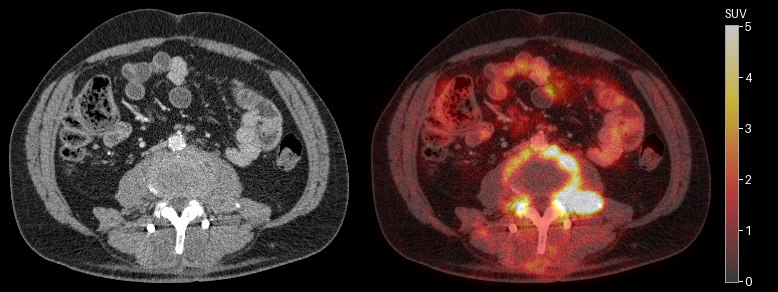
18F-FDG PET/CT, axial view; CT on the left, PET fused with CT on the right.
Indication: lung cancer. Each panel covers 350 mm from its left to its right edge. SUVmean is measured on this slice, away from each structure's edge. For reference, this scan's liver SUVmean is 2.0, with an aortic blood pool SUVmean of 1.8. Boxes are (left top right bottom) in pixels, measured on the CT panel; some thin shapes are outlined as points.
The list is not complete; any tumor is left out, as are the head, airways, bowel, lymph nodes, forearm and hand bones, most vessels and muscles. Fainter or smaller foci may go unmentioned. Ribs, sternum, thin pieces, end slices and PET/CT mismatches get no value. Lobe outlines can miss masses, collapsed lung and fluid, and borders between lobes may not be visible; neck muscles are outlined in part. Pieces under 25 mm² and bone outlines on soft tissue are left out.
The slice passes through the abdomen.
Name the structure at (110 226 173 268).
Right deep back muscles, SUVmean about 1.3.
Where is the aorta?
At (168 134 184 149).
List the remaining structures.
Left psoas: (210 154 239 194); SUVmean about 1.0
Left deep back muscles: (188 217 249 265); SUVmean about 1.2
Right psoas: (117 163 147 206); SUVmean about 0.8
Vertebrae (parts of two levels): (190 201 203 214) and (154 203 164 216) and outline 165,207 170,207 177,218 184,214 187,207 193,207 196,212 196,216 184,227 183,248 179,253 176,250 177,227 160,213
Focal uptake at the edge of the spine, at (152 200 162 213): peak over SUV 5, where the scale ends. At the edge of a vertebra, degenerative change or muscle can take up FDG; infection, inflammation or a tumor can look the same.
Further areas of uptake in the abdomen or pelvis: (193 176 239 213) and (182 146 214 172); brightest of these: peak over SUV 5, where the scale ends.